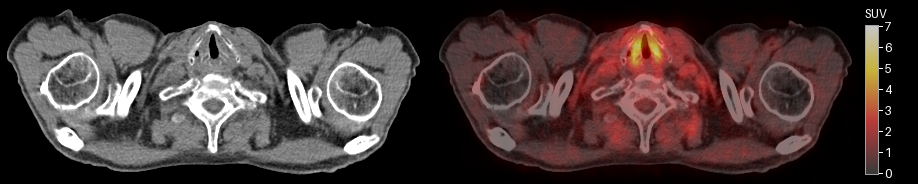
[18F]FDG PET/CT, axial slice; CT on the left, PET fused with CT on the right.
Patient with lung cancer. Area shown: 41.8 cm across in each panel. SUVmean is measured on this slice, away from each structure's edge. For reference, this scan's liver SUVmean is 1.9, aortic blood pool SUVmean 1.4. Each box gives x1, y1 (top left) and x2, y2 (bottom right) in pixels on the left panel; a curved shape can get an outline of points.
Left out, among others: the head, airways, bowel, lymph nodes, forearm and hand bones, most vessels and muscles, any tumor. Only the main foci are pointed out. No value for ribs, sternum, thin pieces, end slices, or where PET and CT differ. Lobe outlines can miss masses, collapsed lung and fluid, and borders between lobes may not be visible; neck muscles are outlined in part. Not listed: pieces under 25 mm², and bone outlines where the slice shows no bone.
Level of the thoracic inlet.
Left paraspinal muscles, x1=221 y1=121 x2=249 y2=148, mean SUV 1.3. The right paraspinal muscles are at x1=175 y1=118 x2=204 y2=146, mean SUV 1.6. The left clavicle is at x1=287 y1=70 x2=313 y2=122, mean SUV 0.5. Right clavicle, x1=115 y1=70 x2=140 y2=116, mean SUV 0.6. Left humerus, x1=327 y1=62 x2=381 y2=122, mean SUV 0.3. Right humerus, x1=41 y1=52 x2=98 y2=111, mean SUV 0.3. Left scapula x1=345 y1=134 x2=377 y2=154 and x1=307 y1=89 x2=321 y2=119: mean SUV 0.5. Right scapula, x1=81 y1=86 x2=120 y2=117 and x1=55 y1=127 x2=82 y2=150, mean SUV 0.3. Vertebrae (parts of two levels) x1=202 y1=75 x2=230 y2=83 and outline 201,87 229,89 238,98 255,102 255,108 235,109 224,119 218,127 214,152 208,148 207,124 184,103: mean SUV 1.0. The right rib is at x1=159 y1=83 x2=189 y2=100. The left rib is at x1=238 y1=87 x2=266 y2=101.
A focus of increased uptake lies in the lower neck, near the midline, at x1=190 y1=29 x2=232 y2=69; SUV up to 6.3 here. Focal uptake in the lower neck, left of the midline, at x1=256 y1=125 x2=261 y2=132: SUV up to 2.7 here.